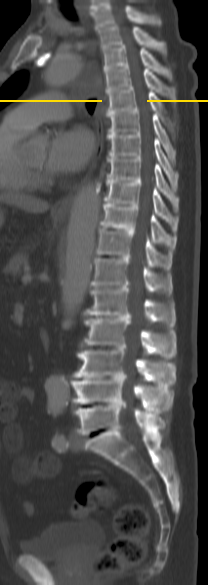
Sagittal CT along the spine; the yellow line, broken over the vertebra, marks the level of the next picture.
Level: T5.
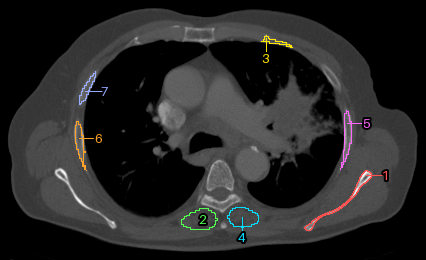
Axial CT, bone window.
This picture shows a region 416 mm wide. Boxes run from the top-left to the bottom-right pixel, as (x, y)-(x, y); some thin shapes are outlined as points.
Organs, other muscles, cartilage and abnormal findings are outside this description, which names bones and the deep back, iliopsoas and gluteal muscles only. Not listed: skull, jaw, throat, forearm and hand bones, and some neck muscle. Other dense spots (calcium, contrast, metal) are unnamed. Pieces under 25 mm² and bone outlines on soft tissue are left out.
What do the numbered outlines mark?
1: left scapula
2: right paraspinal muscles
3: left rib 3
4: left paraspinal muscles
5: left rib 5
6: right rib 5
7: right rib 4
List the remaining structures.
Part of T4: (221, 222)-(226, 227)
T5: (206, 159)-(234, 191) and (201, 195)-(242, 212)
Left rib 4: (323, 65)-(340, 90)
Right rib 3: (127, 38)-(140, 44)
Sternum: (183, 27)-(215, 42)
Right scapula: outline (57, 168) (62, 168) (66, 172) (77, 196) (87, 206) (113, 221) (116, 225) (114, 228) (102, 216) (82, 206) (74, 198) (68, 186) (56, 176)